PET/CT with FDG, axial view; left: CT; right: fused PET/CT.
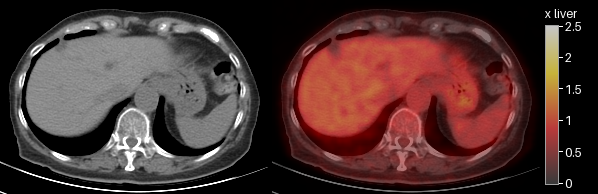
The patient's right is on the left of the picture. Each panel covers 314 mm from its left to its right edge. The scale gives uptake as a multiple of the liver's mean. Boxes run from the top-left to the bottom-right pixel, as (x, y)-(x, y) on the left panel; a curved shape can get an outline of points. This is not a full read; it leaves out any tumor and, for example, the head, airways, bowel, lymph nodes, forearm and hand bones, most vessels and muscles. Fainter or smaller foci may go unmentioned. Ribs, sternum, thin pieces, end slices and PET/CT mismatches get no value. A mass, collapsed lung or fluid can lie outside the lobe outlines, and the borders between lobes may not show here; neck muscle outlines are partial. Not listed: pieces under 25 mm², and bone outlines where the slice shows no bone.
Level of the lung bases and upper abdomen.
| Structure | Location | Uptake |
|---|---|---|
| liver | (26, 37)-(176, 135) | mean uptake on this slice 1.0 times the whole liver's mean |
| left lower lobe | outline (161, 97) (163, 126) (175, 141) (193, 150) (203, 150) (219, 144) (196, 155) (173, 154) (163, 149) (153, 133) | - |
| right lower lobe | outline (24, 86) (24, 106) (29, 122) (45, 134) (57, 138) (78, 138) (93, 132) (117, 105) (128, 101) (116, 114) (110, 136) (98, 149) (88, 154) (59, 153) (35, 135) (25, 118) (22, 110) and (40, 42)-(53, 51) and (31, 55)-(37, 65) | mean uptake 0.5 times the liver's |
| right middle lobe | (65, 31)-(93, 39) | - |
| spleen | (175, 95)-(235, 147) | mean uptake 0.7 times the liver's |
| stomach | (159, 61)-(206, 115) | mean uptake 0.9 times the liver's |
| aorta | (134, 87)-(157, 110) | mean uptake 0.8 times the liver's |
| inferior vena cava | (113, 87)-(126, 99) | - |
| left deep back muscles | (134, 156)-(178, 172) | mean uptake 0.4 times the liver's |
| right deep back muscles | (86, 153)-(125, 168) | mean uptake 0.4 times the liver's |
| vertebrae (parts of two levels) | (111, 108)-(153, 157) and (126, 152)-(134, 170) | mean uptake 0.7 times the liver's |
| right ribs | (30, 44)-(43, 55) and (19, 73)-(24, 87) and (19, 109)-(25, 127) and (108, 135)-(116, 148) and (52, 151)-(69, 160) | - |
| left ribs | (229, 54)-(239, 67) and (240, 82)-(244, 96) and (234, 112)-(242, 127) and (147, 137)-(173, 156) and (196, 147)-(219, 161) | - |